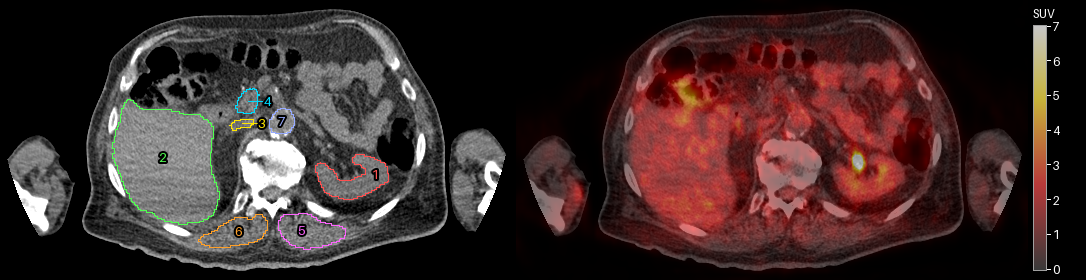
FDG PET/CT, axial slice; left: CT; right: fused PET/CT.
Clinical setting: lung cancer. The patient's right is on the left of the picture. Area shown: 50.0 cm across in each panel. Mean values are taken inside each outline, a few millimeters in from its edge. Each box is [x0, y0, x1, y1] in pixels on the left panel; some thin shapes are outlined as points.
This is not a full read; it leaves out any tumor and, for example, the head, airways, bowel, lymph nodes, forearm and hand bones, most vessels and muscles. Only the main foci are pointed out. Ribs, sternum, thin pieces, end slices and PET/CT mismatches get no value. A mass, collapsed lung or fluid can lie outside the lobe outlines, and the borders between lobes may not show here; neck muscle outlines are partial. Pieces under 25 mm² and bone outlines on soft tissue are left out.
The slice passes through the abdomen.
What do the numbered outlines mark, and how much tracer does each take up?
1: left kidney, SUVmean 2.6
2: liver, SUVmean 2.1
3: inferior vena cava
4: pancreas, SUVmean 1.2
5: left deep back muscles, SUVmean 1.1
6: right deep back muscles, SUVmean 1.1
7: aorta, SUVmean 2.0
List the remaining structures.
Left humerus: [478, 206, 485, 213]
Right humerus: [17, 186, 48, 231]; SUVmean 0.6
Vertebrae (parts of two levels): [248, 140, 300, 165] and outline 249,166 254,166 263,177 285,180 299,176 287,189 268,184 256,191 260,199 269,203 280,199 285,202 285,207 280,205 273,218 265,207 254,209 251,215 246,213 254,202 248,181; SUVmean 1.2
Right ribs: [121, 78, 131, 88] and [109, 108, 116, 130] and [109, 163, 123, 195] and [235, 193, 247, 210] and [163, 223, 188, 235]
Left ribs: [401, 79, 414, 98] and [417, 134, 424, 162] and [371, 197, 399, 219] and [306, 202, 334, 216]
On PET there is increased uptake at [336, 151, 348, 171], in or next to the left kidney (peak above SUV 7, the top of the scale).
There is increased uptake outside the named organs at [164, 83, 178, 104] (peak SUV 4.6 in this picture).